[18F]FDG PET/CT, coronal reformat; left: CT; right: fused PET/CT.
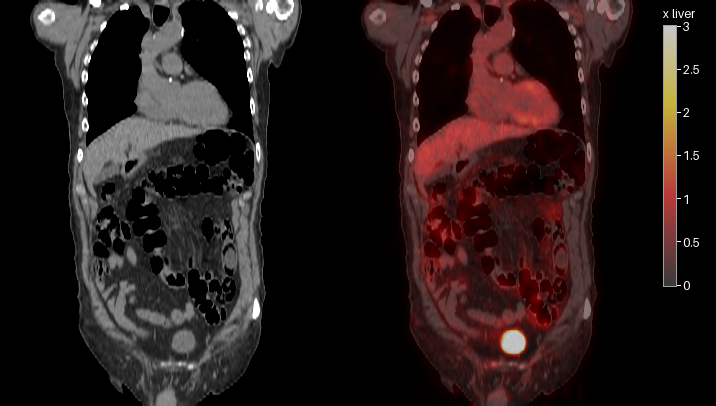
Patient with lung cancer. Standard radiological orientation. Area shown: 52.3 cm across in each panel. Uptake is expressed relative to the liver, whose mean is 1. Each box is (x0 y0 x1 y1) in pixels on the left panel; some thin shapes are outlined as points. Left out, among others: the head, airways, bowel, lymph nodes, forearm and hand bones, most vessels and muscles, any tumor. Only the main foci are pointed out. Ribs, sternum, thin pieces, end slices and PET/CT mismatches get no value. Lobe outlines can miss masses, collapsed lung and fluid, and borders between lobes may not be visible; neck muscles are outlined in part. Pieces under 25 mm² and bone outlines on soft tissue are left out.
The plane lies in the front part of the trunk.
| Structure | Location | Uptake |
|---|---|---|
| urinary bladder | (172 331 193 352) | peak above 3 times the liver's mean, the top of the scale |
| gallbladder | (95 162 119 183) | mean uptake 0.4 times the liver's |
| liver | outline 124,119 146,119 147,122 160,122 161,125 180,125 181,128 192,128 193,131 198,131 198,133 193,133 192,136 173,136 172,140 161,140 156,146 144,149 141,155 136,155 135,158 128,158 124,165 114,165 113,159 109,158 105,165 102,166 102,171 95,175 92,184 94,196 92,196 89,193 87,181 84,180 83,171 87,147 90,146 92,141 96,141 100,134 111,131 | mean uptake on this slice 0.9 times the whole liver's mean |
| right lower lobe | outline 130,106 135,106 135,111 131,111 130,115 125,115 119,121 114,121 105,130 100,130 87,143 89,125 96,125 97,122 106,122 107,119 115,116 116,112 121,112 122,109 129,109 | - |
| right middle lobe | (86 75 137 124) | mean uptake 0.1 times the liver's |
| left upper lobe | (180 0 252 140) | mean uptake 0.1 times the liver's |
| right upper lobe | (89 6 148 86) | mean uptake 0.1 times the liver's |
| stomach | (124 153 146 174) | - |
| myocardium | outline 188,81 210,81 211,84 215,84 228,109 228,118 224,124 220,124 219,127 196,127 195,124 187,124 177,115 172,106 179,106 180,109 187,112 191,119 196,119 197,122 217,122 221,118 220,106 211,91 208,90 208,87 199,83 198,86 191,86 190,90 183,90 183,84 187,84 | mean uptake 0.9 times the liver's |
| right atrium | (133 84 167 121) | mean uptake 0.7 times the liver's |
| left ventricle | (172 84 220 121) | mean uptake 0.8 times the liver's |
| right ventricle | (162 109 182 124) | mean uptake 0.6 times the liver's |
| aorta | (143 22 182 99) | mean uptake 0.7 times the liver's |
| pulmonary artery | (161 53 181 74) | mean uptake 0.7 times the liver's |
| left ilium | (253 300 259 318) | - |
| right clavicle | (90 0 99 5) | - |
| left humerus | (266 0 293 21) | mean uptake 0.2 times the liver's |
| right humerus | (40 9 53 24) | - |
| left scapula | (256 0 261 8) | - |
| right ribs | (121 3 127 8) and (100 22 105 30) and (91 41 97 49) and (84 56 89 65) and (82 72 86 83) and (82 94 87 105) and (82 119 87 130) and (78 150 82 161) | - |
| left ribs | (229 12 237 18) and (238 25 244 33) and (243 41 249 46) and (244 53 249 61) and (247 69 251 83) and (250 100 254 115) and (257 144 259 161) | - |